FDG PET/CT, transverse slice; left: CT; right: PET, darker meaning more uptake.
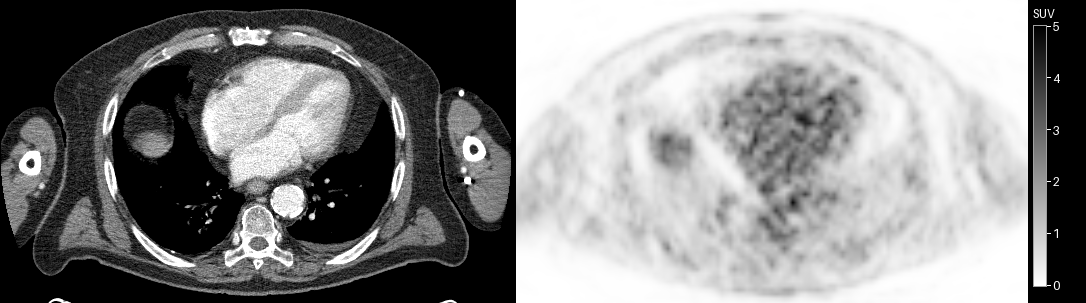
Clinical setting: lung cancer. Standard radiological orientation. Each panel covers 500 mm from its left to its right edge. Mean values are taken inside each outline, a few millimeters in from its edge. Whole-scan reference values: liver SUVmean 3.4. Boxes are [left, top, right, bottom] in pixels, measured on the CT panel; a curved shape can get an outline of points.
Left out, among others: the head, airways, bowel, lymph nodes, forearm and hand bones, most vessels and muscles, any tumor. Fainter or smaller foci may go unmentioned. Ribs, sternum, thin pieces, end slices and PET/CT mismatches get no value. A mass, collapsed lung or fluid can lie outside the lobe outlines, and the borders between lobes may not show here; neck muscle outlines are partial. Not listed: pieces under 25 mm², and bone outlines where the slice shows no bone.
The slice passes through the chest.
[{"structure": "liver", "location": "[141, 136, 160, 149]"}, {"structure": "lower lobe of the left lung", "location": "[288, 161, 391, 251]", "uptake": "mean SUV 1.0, well below the liver"}, {"structure": "lower lobe of the right lung", "location": "[114, 121, 243, 255]", "uptake": "mean SUV 0.8, well below the liver"}, {"structure": "middle lobe of the right lung", "location": "outline 171,67 187,70 185,78 191,84 190,94 187,97 175,95 173,100 177,112 187,121 196,145 184,140 180,130 175,128 169,110 151,98 132,101 119,120 115,120 138,81 157,70", "uptake": "mean SUV 0.2, well below the liver"}, {"structure": "upper lobe of the left lung", "location": "[331, 104, 393, 169]", "uptake": "mean SUV 0.6, well below the liver"}, {"structure": "heart muscle", "location": "outline 324,67 339,70 350,79 354,92 353,109 336,148 319,160 304,160 301,155 319,146 334,128 345,103 345,82 330,75 318,78 270,125 264,123 263,116 272,102 301,76", "uptake": "mean SUV 1.9, below the liver"}, {"structure": "left atrium", "location": "[231, 129, 300, 178]", "uptake": "mean SUV 2.6, below the liver"}, {"structure": "right atrium", "location": "[200, 86, 260, 154]", "uptake": "mean SUV 2.2, below the liver"}, {"structure": "left ventricle", "location": "[271, 76, 345, 154]", "uptake": "mean SUV 2.5, below the liver"}, {"structure": "right ventricle", "location": "[231, 56, 323, 117]", "uptake": "mean SUV 2.0, below the liver"}, {"structure": "aorta", "location": "[271, 184, 303, 217]", "uptake": "mean SUV 2.5, below the liver"}, {"structure": "left paraspinal muscles", "location": "[263, 259, 311, 277]", "uptake": "mean SUV 0.9"}, {"structure": "right paraspinal muscles", "location": "[203, 259, 251, 277]", "uptake": "mean SUV 1.2"}, {"structure": "left humerus", "location": "[463, 136, 484, 161]", "uptake": "mean SUV 0.9"}, {"structure": "right humerus", "location": "[19, 150, 40, 175]", "uptake": "mean SUV 0.8"}, {"structure": "sternum", "location": "[237, 30, 256, 44]"}, {"structure": "vertebrae (parts of two levels)", "location": "[224, 206, 291, 265] and [254, 259, 262, 268]", "uptake": "mean SUV 2.2"}, {"structure": "right ribs", "location": "[144, 49, 168, 66] and [103, 96, 116, 134] and [104, 161, 116, 195] and outline 132,227 158,249 193,265 178,266 163,262 140,242 and [232, 234, 238, 245]"}, {"structure": "left ribs", "location": "[334, 45, 359, 64] and [392, 98, 404, 137] and [392, 162, 404, 198] and outline 375,230 373,240 356,257 342,263 324,262 353,249 and [277, 234, 281, 242]"}]